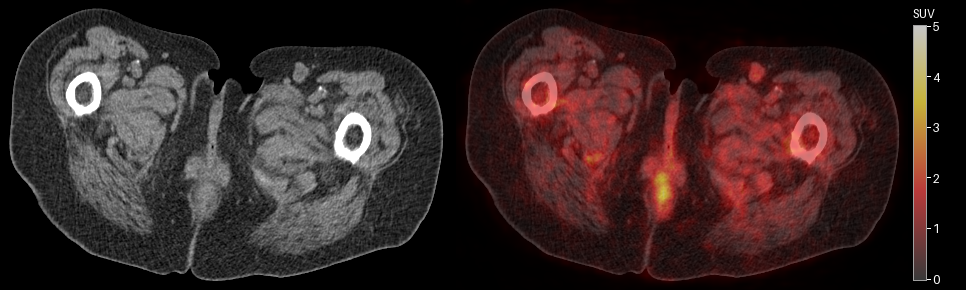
PET/CT with FDG, axial slice; left: CT; right: fused PET/CT.
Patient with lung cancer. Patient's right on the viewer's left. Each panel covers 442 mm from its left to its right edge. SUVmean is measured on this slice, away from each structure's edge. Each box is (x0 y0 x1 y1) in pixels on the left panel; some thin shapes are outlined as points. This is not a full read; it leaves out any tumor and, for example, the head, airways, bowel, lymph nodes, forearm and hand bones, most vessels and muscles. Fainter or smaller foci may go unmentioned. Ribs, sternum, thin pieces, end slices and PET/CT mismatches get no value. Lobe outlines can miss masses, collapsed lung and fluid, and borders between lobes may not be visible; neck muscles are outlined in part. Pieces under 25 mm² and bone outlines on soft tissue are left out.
Upper thighs.
Anatomy and uptake:
- Left gluteus maximus: (256 180 363 251); SUVmean 0.8
- Right gluteus maximus: (69 135 148 230); SUVmean 0.6
- Left femur: (333 112 370 163); SUVmean 1.5
- Right femur: (66 71 100 116); SUVmean 1.5